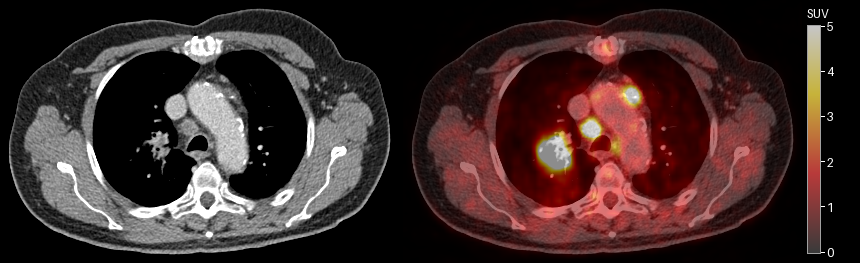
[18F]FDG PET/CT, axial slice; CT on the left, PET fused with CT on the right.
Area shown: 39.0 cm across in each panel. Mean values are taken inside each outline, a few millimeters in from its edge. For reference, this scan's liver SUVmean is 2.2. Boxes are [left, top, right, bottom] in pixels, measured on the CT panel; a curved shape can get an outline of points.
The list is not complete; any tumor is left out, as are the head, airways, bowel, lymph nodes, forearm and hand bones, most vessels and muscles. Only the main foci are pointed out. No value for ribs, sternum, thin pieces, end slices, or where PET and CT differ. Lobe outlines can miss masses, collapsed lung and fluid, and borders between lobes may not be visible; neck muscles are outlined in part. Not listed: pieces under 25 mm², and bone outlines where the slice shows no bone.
The slice passes through the chest.
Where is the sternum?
At [188, 36, 214, 59].
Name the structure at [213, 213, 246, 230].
Left deep back muscles, SUVmean about 1.1.
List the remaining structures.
Left upper lobe: [218, 51, 306, 189]; SUVmean about 0.8, well below the liver
Right scapula: outline 59,162 71,166 78,193 93,208 107,215 119,228 109,227 105,215 90,208 79,198 74,189 73,178 69,173 58,168
Left ribs: [307, 119, 314, 155] and [222, 185, 253, 208] and [271, 190, 292, 205]
Right deep back muscles: [168, 214, 204, 233]; SUVmean about 1.2
Aorta: [188, 83, 246, 172]; SUVmean about 1.5, below the liver
Vertebrae (parts of two levels): [194, 163, 221, 182] and outline 196,186 217,188 225,203 240,206 243,212 219,209 209,216 188,212 173,218 171,213 176,208 193,201
Left lower lobe: [230, 179, 277, 196]
Right upper lobe: [94, 53, 198, 205]; SUVmean about 0.7, well below the liver
Right ribs: [96, 65, 118, 98] and [88, 143, 104, 185] and outline 189,186 192,189 189,200 180,203 171,211 165,210 150,216 131,213 139,208 155,208 172,203 179,199
Left scapula: outline 338,146 344,147 345,152 332,162 327,184 309,202 306,208 309,216 296,219 287,225 287,222 298,214 324,185 331,152
A focus of increased uptake lies in the right lung field, in or next to the right upper lobe, at [133, 132, 168, 172]; peak over SUV 5, where the scale ends. Focal uptake in the chest, right of the midline, next to the right upper lobe and the aorta, at [177, 118, 198, 139]: peak over SUV 5, where the scale ends. A focus of increased uptake lies in the chest, left of the midline, next to the aorta and the left upper lobe, at [221, 85, 237, 104]; peak over SUV 5, where the scale ends. Focal uptake in the chest, near the midline, next to the aorta, at [209, 142, 213, 151]: peak SUV 3.4 in this picture.